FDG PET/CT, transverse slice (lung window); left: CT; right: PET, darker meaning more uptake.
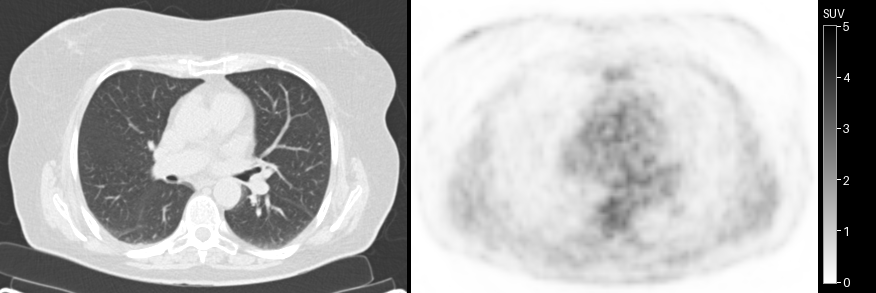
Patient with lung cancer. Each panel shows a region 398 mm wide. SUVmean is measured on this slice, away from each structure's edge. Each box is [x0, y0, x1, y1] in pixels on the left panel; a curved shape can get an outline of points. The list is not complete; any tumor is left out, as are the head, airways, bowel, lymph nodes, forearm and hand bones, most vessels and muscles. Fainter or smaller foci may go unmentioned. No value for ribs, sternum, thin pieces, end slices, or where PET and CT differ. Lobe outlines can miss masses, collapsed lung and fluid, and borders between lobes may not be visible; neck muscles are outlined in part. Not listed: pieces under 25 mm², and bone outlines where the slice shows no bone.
Chest.
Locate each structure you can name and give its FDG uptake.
| Structure | Location | Uptake |
|---|---|---|
| lower lobe of the left lung | [224, 186, 316, 249] | mean SUV 0.7 |
| lower lobe of the right lung | [112, 181, 194, 245] | mean SUV 0.7 |
| upper lobe of the left lung | [226, 69, 329, 214] | mean SUV 0.4 |
| upper lobe of the right lung | [78, 70, 203, 234] | mean SUV 0.4 |
| aorta | [175, 106, 209, 138] and [213, 178, 240, 208] | mean SUV 1.7 |
| pulmonary artery | [155, 149, 205, 174] and [255, 179, 266, 192] | mean SUV 1.5 |
| pulmonary trunk | [212, 93, 243, 132] | mean SUV 1.5 |
| left paraspinal muscles | [207, 250, 246, 266] | mean SUV 0.8 |
| right paraspinal muscles | [160, 249, 197, 266] | mean SUV 1.1 |
| left scapula | [331, 187, 361, 229] | - |
| right scapula | [53, 195, 85, 240] | - |
| sternum | [188, 58, 226, 75] | - |
| vertebrae (parts of two levels) | [169, 196, 236, 254] and [198, 250, 206, 260] | mean SUV 2.1 |
| right ribs | [96, 62, 131, 83] and [70, 132, 77, 180] and [83, 209, 100, 238] and outline 182,222 185,226 184,233 159,254 143,257 132,257 127,254 135,250 149,249 167,241 178,231 | - |
| left ribs | [288, 67, 316, 88] and [330, 122, 337, 165] and [317, 195, 329, 226] and [220, 223, 225, 231] and [247, 246, 297, 258] | - |